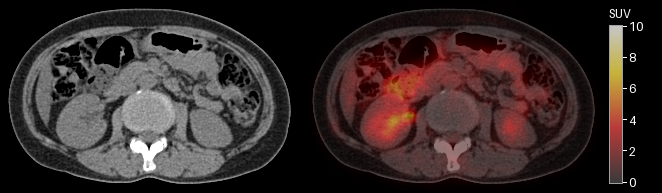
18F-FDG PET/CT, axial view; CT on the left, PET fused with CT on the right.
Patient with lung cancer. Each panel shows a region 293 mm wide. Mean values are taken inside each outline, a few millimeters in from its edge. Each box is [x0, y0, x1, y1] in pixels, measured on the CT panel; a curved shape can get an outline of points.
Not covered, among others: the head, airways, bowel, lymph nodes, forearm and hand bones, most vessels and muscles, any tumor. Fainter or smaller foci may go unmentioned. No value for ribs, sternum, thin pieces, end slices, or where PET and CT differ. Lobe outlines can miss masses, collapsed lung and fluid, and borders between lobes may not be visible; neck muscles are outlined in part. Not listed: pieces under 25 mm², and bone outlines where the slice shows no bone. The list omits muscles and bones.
The slice passes through the abdomen.
Outlined structures:
- Left kidney: [190, 109, 230, 146]
- Right kidney: [56, 94, 106, 146]; SUVmean 3.0
- Liver: [36, 60, 52, 122]; SUVmean 1.4
- Stomach: [144, 31, 203, 54]; SUVmean 1.1
- Aorta: [139, 74, 157, 88]
- Inferior vena cava: [119, 81, 135, 94]
Increased uptake in or close to the right kidney lies at [78, 111, 110, 135] and [81, 75, 113, 99]; brightest of these: peak SUV 6.3 in this picture.